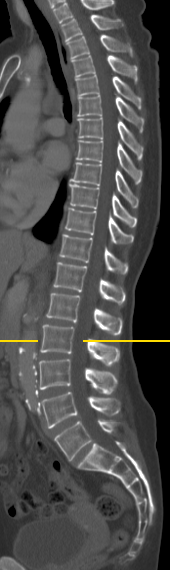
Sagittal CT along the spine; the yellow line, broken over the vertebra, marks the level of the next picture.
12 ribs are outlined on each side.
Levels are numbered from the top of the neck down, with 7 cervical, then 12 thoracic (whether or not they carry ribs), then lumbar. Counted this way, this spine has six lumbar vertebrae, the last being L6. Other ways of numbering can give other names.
Level: L3.
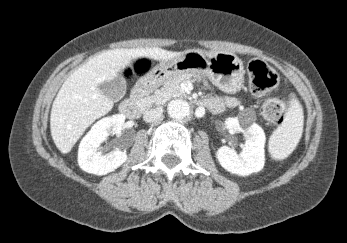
Transverse CT slice, soft-tissue window.
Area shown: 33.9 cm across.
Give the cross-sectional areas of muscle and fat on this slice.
Skeletal muscle: 99 cm², mean density 35 HU
Subcutaneous fat: 179 cm², mean density -104 HU
Visceral fat: 58 cm², mean density -79 HU